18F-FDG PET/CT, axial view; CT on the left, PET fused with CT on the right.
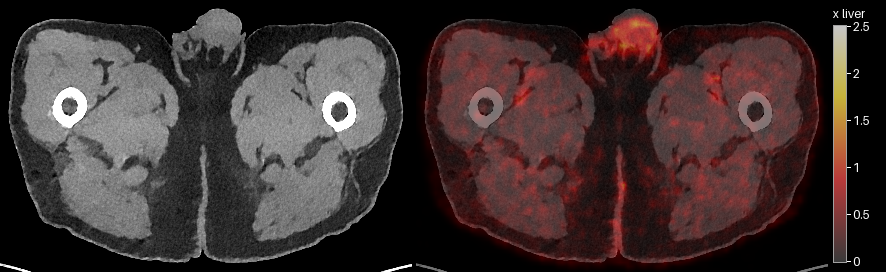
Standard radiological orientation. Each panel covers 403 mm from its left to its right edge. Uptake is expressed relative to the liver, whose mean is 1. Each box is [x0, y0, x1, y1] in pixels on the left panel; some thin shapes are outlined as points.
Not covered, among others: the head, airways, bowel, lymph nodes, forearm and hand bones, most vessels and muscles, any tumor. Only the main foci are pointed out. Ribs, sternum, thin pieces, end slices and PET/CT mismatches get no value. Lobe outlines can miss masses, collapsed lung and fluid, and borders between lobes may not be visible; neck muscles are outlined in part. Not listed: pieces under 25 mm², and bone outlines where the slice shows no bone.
Upper thighs.
The left gluteus maximus is at [259, 145, 344, 235], about 0.3 x liver. Right gluteus maximus, [65, 145, 146, 233], about 0.3 x liver. Left femur, [323, 90, 356, 131], about 0.1 x liver. The right femur is at [53, 86, 87, 126], about 0.2 x liver.